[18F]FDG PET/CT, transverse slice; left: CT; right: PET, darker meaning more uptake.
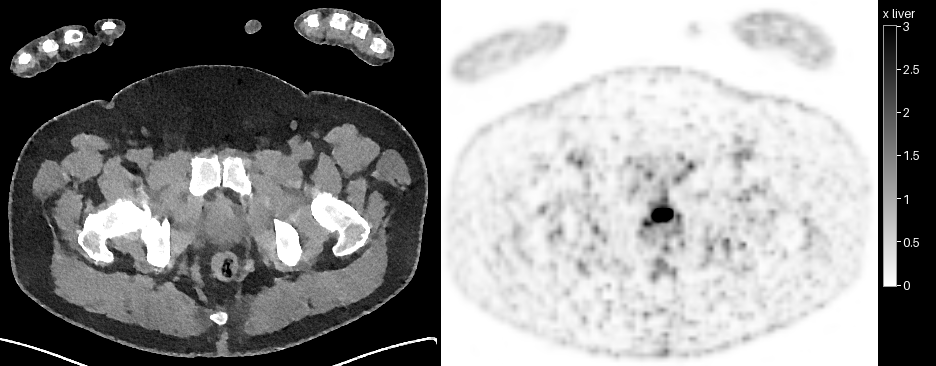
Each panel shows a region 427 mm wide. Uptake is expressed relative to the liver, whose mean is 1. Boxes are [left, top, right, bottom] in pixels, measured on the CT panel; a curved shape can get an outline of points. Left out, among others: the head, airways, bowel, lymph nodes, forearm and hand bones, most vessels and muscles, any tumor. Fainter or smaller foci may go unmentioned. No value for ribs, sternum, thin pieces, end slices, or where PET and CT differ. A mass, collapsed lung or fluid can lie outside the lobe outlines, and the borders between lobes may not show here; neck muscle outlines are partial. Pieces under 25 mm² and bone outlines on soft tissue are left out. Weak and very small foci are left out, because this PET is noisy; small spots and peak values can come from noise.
The slice passes through the pelvis.
Right femoral artery at [129, 149, 137, 158]. Right femoral vein: [138, 149, 151, 162]. Left gluteus maximus, [244, 246, 385, 333], mean uptake 0.3 times the liver's. Right gluteus maximus, [55, 257, 198, 335], mean uptake 0.3 times the liver's. Right gluteus medius at [61, 223, 75, 245]. The left iliopsoas is at [316, 157, 342, 192], mean uptake 0.2 times the liver's. Right iliopsoas [101, 159, 132, 193]: mean uptake 0.2 times the liver's. Left ischium, [274, 219, 301, 267], mean uptake 0.7 times the liver's. Left pubic bone, [224, 158, 250, 195], mean uptake 0.8 times the liver's. Right ischium, [142, 221, 169, 267], mean uptake 0.6 times the liver's. Right pubic bone [190, 158, 219, 197]: mean uptake 0.8 times the liver's. Coccyx or lowest sacrum: [213, 311, 227, 324]. Left femur [311, 193, 370, 255]: mean uptake 0.3 times the liver's. The right femur is at [78, 199, 152, 261], mean uptake 0.3 times the liver's.
Further areas of uptake in the abdomen or pelvis: [203, 204, 232, 226]; peak above 3 times the liver's mean, the top of the scale.